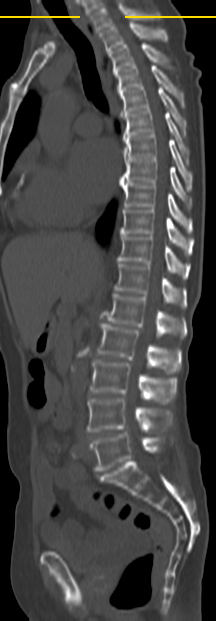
The yellow line on this side view shows where the following axial slice lies.
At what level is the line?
Level: T1.
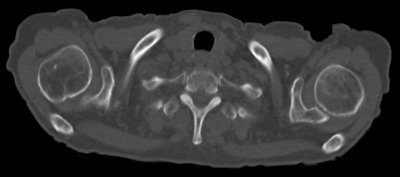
Axial CT, bone window.
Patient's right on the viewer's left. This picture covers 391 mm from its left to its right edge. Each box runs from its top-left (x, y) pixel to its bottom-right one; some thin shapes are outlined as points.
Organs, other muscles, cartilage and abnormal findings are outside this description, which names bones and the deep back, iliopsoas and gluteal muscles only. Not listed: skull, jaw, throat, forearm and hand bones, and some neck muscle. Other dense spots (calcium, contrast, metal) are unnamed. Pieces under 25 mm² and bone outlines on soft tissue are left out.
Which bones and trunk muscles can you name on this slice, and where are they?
Structures:
T1: outline (182, 93) (200, 108) (205, 107) (216, 96) (221, 99) (205, 113) (199, 130) (199, 143) (193, 141) (194, 115) (180, 98) and (185, 72) to (218, 92)
Part of T2: (163, 99) to (178, 115) and (222, 104) to (236, 118)
Left rib 1: (238, 84) to (261, 98)
Left rib 2: (236, 107) to (250, 117)
Right rib 1: (143, 76) to (166, 89) and (168, 74) to (184, 81)
Right rib 2: (154, 101) to (165, 108)
Left clavicle: (248, 40) to (273, 82)
Right clavicle: outline (157, 28) (163, 30) (163, 35) (137, 61) (122, 88) (134, 47) and (111, 98) to (118, 106)
Left humerus: (314, 64) to (365, 117)
Right humerus: (37, 45) to (91, 102)
Left scapula: (288, 79) to (331, 123) and (322, 133) to (345, 153)
Right scapula: (75, 67) to (114, 110) and (48, 113) to (72, 135)
Left paraspinal muscles: (205, 112) to (227, 140)
Right paraspinal muscles: (168, 108) to (192, 135)